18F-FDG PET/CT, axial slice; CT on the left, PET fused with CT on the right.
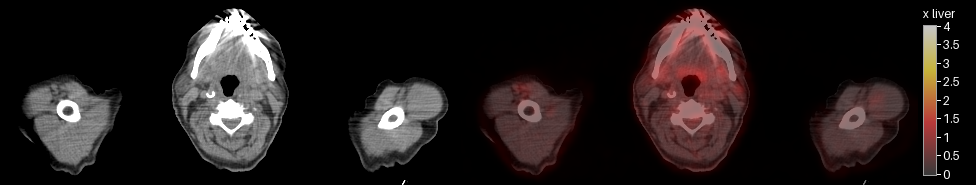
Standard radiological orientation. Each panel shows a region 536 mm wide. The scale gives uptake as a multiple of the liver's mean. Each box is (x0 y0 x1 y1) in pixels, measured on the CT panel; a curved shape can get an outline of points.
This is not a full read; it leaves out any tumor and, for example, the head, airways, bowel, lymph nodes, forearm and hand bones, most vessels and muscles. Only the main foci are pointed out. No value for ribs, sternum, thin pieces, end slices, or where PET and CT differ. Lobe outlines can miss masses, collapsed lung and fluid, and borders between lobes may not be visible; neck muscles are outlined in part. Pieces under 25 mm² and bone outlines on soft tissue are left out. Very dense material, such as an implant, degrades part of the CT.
Level of the middle cervical spine.
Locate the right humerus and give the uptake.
At (57 100 79 121); mean uptake 0.3 times the liver's.
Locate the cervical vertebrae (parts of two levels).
At (220 100 240 114) and outline 218,106 231,115 241,107 243,114 251,114 252,118 250,122 242,124 230,133 210,121 212,114 219,113.
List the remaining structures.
Left humerus: (379 106 404 128); mean uptake 0.3 times the liver's